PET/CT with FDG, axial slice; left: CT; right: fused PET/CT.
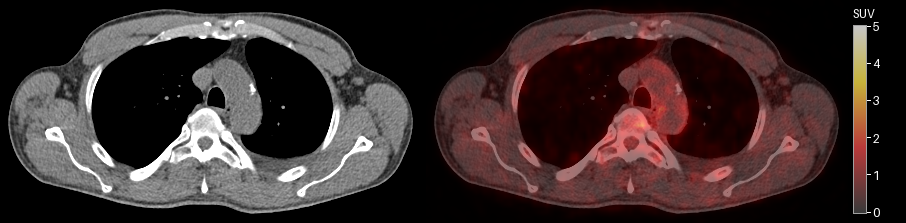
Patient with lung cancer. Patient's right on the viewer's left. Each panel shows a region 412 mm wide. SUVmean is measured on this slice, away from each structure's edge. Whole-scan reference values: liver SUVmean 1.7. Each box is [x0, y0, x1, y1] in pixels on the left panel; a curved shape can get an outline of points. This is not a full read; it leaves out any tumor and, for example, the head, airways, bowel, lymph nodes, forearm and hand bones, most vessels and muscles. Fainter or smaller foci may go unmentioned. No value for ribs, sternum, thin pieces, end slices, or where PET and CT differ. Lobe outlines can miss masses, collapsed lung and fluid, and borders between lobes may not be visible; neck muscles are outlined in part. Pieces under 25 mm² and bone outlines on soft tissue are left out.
Thoracic level.
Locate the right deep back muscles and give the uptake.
At [166, 158, 199, 189]; SUVmean about 0.6.
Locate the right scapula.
Outline 53,127 57,127 61,131 73,158 80,165 92,171 105,185 110,187 108,191 103,190 95,175 79,168 73,162 66,147 62,143 56,140 50,140 46,137 46,130.
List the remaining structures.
Left deep back muscles: [209, 160, 240, 188]; SUVmean about 0.7
Aorta: [215, 61, 262, 132]; SUVmean about 1.1, below the liver
Right upper lobe: [92, 38, 228, 166]; SUVmean about 0.3, well below the liver
Vertebrae (parts of two levels): [190, 109, 223, 129] and [170, 130, 240, 166] and [201, 180, 206, 191]; SUVmean about 1.3
Left scapula: outline 361,136 371,142 369,149 352,153 331,176 310,185 303,196 297,194 297,191 305,185 320,180 335,170
Left ribs: [323, 110, 337, 148] and outline 225,131 231,135 249,158 254,170 242,166 240,157 234,148 222,139 222,134 and [278, 167, 303, 180]
Left upper lobe: [242, 38, 331, 155]; SUVmean about 0.3, well below the liver
Right ribs: [147, 36, 157, 43] and [86, 67, 100, 111] and outline 184,126 189,135 172,148 169,157 143,179 132,179 132,172 156,160 181,134 and [93, 143, 112, 166]
Sternum: [207, 20, 242, 38]